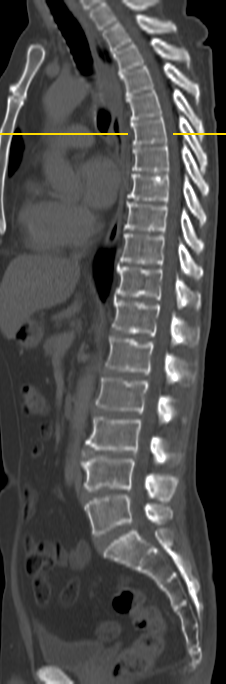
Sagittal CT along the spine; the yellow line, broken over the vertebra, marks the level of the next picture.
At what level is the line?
The line crosses the T6 vertebral body.
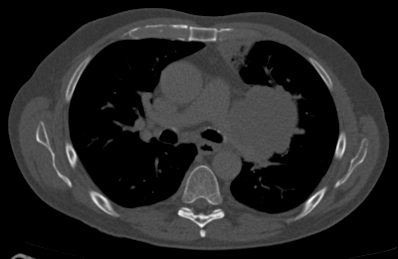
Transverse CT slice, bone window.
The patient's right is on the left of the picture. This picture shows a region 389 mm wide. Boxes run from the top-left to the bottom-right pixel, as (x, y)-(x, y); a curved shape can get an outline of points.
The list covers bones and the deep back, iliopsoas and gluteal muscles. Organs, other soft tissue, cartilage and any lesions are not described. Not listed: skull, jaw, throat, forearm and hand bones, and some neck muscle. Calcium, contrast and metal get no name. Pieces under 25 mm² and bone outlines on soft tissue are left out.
Part of T5: (200, 230)-(205, 236). The T6 vertebra is at (183, 165)-(220, 204) and (178, 210)-(223, 227). Left 4th rib at (309, 59)-(331, 90). Left 5th rib at (335, 133)-(345, 159). The left 6th rib is at (286, 188)-(325, 222). Right 3rd rib at (124, 27)-(141, 38). Right 4th rib: (66, 57)-(89, 102). Right 5th rib: (66, 143)-(76, 167). Right 6th rib at (90, 191)-(119, 216). The sternum is at (186, 26)-(218, 41). Left scapula: outline (363, 139) (367, 140) (363, 160) (352, 170) (343, 183) (335, 187) (335, 184) (347, 173) (350, 162) (358, 152). Right scapula: outline (40, 122) (44, 125) (54, 154) (55, 165) (70, 181) (71, 186) (57, 174) (51, 153) (36, 139) (36, 130). Left deep back muscles at (209, 220)-(257, 238). Right deep back muscles at (151, 219)-(196, 238).